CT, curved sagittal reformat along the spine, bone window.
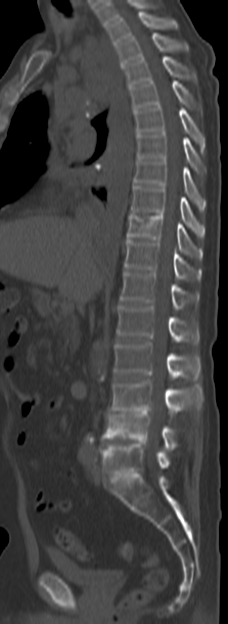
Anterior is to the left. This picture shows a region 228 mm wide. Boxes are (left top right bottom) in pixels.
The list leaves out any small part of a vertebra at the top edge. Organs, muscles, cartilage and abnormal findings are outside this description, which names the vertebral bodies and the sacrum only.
Vertebral levels from the top down:
- T1: (98 4 117 23)
- T2: (108 21 129 40)
- T3: (117 40 141 61)
- T4: (125 61 150 83)
- T5: (131 84 159 107)
- T6: (136 108 164 131)
- T7: (137 135 166 158)
- T8: (136 162 166 185)
- T9: (133 188 164 212)
- T10: (128 216 161 239)
- T11: (125 242 159 269)
- T12: (122 273 156 301)
- L1: (117 307 153 335)
- L2: (114 345 151 371)
- L3: (114 381 151 410)
- L4: (109 413 149 438)
- L5: (104 444 142 475)
- Sacrum and coccyx: (110 471 195 614)